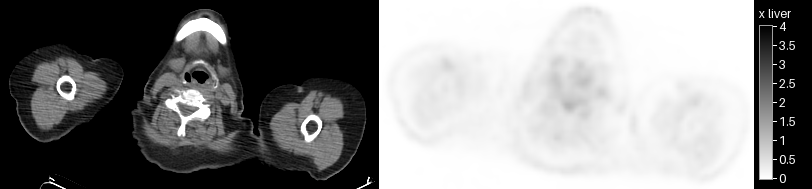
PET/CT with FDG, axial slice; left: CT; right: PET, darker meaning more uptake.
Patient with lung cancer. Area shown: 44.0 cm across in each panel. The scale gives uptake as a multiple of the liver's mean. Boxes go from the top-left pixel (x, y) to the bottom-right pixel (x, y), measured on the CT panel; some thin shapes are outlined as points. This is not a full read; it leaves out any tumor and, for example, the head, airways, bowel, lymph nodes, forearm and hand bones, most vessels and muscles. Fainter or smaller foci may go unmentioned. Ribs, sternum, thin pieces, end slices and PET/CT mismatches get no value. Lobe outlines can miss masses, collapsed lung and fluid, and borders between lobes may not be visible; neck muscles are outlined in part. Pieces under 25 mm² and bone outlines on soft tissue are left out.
Level of the middle cervical spine.
Anatomy and uptake:
- Left deep back muscles (part): (188, 125) to (206, 141)
- Right deep back muscles (part): (160, 121) to (173, 134)
- Left humerus: (302, 114) to (321, 141); mean uptake 0.2 times the liver's
- Right humerus: (57, 75) to (75, 99); mean uptake 0.3 times the liver's
- Cervical vertebrae (parts of three levels): (187, 90) to (198, 94) and (166, 90) to (209, 116) and (177, 110) to (200, 135)